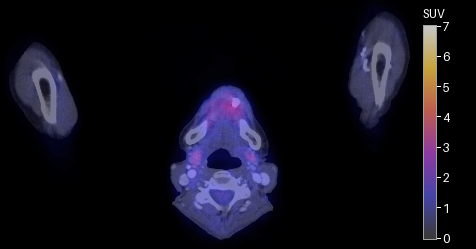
18F-FDG PET/CT, axial view; fused image.
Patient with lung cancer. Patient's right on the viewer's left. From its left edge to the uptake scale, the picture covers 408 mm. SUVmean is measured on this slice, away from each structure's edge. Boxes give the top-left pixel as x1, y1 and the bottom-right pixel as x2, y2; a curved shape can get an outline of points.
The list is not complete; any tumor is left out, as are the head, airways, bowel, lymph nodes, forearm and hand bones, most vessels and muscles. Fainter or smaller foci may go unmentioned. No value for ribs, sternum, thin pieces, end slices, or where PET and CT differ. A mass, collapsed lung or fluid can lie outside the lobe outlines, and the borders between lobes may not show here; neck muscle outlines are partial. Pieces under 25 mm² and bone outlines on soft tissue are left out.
Level of the middle cervical spine.
| Structure | Location | Uptake |
|---|---|---|
| left humerus | x1=371 y1=40 x2=390 y2=102 | SUVmean 0.4 |
| right humerus | x1=32 y1=64 x2=55 y2=122 | SUVmean 0.3 |
| cervical vertebrae (parts of two levels) | x1=214 y1=170 x2=230 y2=177 and outline 231,178 235,180 239,178 236,185 239,187 245,184 250,194 235,200 228,209 234,199 235,190 209,188 205,185 205,181 213,180 215,183 225,184 and x1=195 y1=187 x2=222 y2=209 | - |
A focus of increased uptake lies at the level of the middle of the neck, over 4 cm in front of the spine, near the midline, at x1=222 y1=103 x2=237 y2=113; peak SUV 2.9 in this picture.